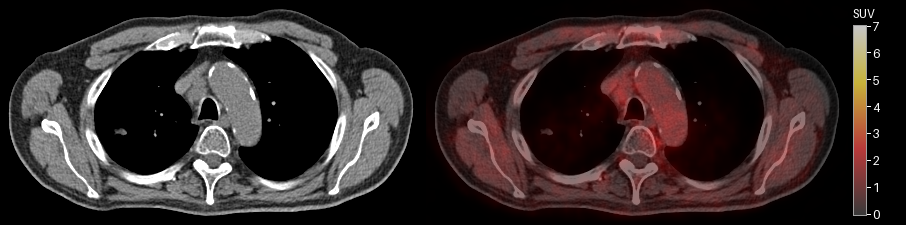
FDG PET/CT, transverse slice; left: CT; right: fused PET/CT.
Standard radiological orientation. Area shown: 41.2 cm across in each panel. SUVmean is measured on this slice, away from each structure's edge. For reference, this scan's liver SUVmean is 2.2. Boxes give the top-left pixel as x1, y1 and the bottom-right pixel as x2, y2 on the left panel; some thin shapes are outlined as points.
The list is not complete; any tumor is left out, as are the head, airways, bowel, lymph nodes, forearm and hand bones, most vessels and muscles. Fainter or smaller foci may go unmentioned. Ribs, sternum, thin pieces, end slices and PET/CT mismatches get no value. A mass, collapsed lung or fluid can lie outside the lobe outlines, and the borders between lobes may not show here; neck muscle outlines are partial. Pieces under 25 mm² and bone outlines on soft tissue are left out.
Thoracic level.
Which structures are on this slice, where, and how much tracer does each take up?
On this slice:
- Left lower lobe: x1=240 y1=151 x2=302 y2=179
- Left upper lobe: x1=226 y1=39 x2=336 y2=170; SUVmean 0.2, well below the liver
- Right upper lobe: x1=95 y1=50 x2=198 y2=173; SUVmean 0.3, well below the liver
- Aorta: x1=209 y1=62 x2=261 y2=145; SUVmean 1.4, below the liver
- Left deep back muscles: x1=217 y1=176 x2=250 y2=198; SUVmean 0.7
- Right deep back muscles: x1=171 y1=174 x2=204 y2=198; SUVmean 0.6
- Left scapula: outline 376,112 379,116 377,126 366,133 357,159 342,174 338,182 338,190 330,193 341,171 357,154 365,120
- Right scapula: outline 43,120 58,124 71,165 90,184 97,196 88,195 88,189 83,186 84,182 67,163 60,139 42,128
- Sternum: x1=191 y1=25 x2=239 y2=47
- Vertebrae (parts of two levels): x1=197 y1=126 x2=230 y2=156 and x1=195 y1=160 x2=205 y2=164 and outline 194,162 211,170 230,165 230,172 214,182 211,190 213,202 210,204 206,201 208,188 205,179 195,169; SUVmean 0.9
- Right ribs: x1=146 y1=39 x2=165 y2=49 and x1=88 y1=71 x2=110 y2=104 and x1=86 y1=131 x2=105 y2=162 and outline 177,165 180,166 171,179 145,183 132,181 128,178 128,174 140,177 152,176
- Left ribs: x1=311 y1=54 x2=336 y2=87 and outline 343,116 344,129 342,130 338,147 325,162 331,150 332,136 337,122 and x1=259 y1=180 x2=290 y2=189